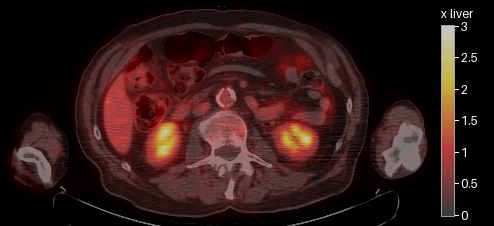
PET/CT with FDG, axial view; PET fused with CT.
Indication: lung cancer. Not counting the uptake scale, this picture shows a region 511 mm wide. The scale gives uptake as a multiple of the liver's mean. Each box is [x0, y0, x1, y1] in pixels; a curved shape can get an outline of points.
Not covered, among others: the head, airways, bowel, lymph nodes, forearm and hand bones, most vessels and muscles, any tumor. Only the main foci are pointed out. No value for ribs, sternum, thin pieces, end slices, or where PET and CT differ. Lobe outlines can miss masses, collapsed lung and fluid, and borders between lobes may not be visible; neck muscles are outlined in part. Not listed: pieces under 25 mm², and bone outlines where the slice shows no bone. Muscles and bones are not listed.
The slice passes through the abdomen.
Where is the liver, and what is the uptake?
At [103, 73, 133, 153]; mean uptake on this slice 0.9 times the whole liver's mean.
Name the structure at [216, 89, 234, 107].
Aorta, mean uptake 0.7 times the liver's.
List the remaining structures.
Left kidney: [273, 123, 318, 159]; mean uptake 1.6 times the liver's
Inferior vena cava: [193, 103, 210, 114]
Right kidney: [146, 122, 181, 166]; mean uptake 1.8 times the liver's
Pancreas: [192, 95, 200, 100]
On PET there is increased uptake at [284, 135, 290, 143] and [294, 127, 310, 143], in or next to the left kidney (brightest of these: peak uptake 2.9 times the liver's mean). Increased uptake in or close to the right kidney lies at [158, 126, 172, 154]; peak uptake 2.8 times the liver's mean.